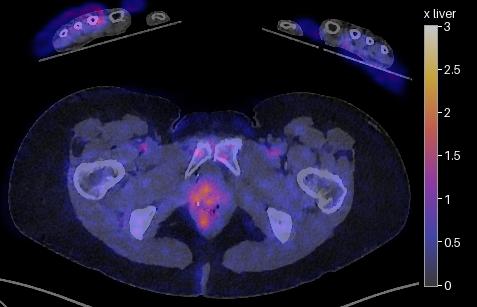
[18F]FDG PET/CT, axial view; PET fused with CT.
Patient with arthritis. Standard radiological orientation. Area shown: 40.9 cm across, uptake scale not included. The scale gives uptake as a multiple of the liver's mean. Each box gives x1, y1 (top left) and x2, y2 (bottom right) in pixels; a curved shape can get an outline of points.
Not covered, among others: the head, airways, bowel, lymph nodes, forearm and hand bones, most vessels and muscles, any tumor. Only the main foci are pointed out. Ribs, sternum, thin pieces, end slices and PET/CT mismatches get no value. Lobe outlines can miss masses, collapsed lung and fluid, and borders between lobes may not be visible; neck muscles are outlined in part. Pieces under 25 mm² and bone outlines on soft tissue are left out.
The slice passes through the pelvis.
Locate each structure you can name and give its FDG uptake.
The left gluteus maximus is at x1=228 y1=213 x2=336 y2=272, mean uptake 0.3 times the liver's. Right gluteus maximus, outline 75,197 110,211 119,229 134,239 143,242 167,240 179,245 188,253 187,263 183,266 148,263 118,252 84,226 75,212, mean uptake 0.3 times the liver's. The left iliopsoas is at x1=289 y1=147 x2=313 y2=166, mean uptake 0.3 times the liver's. Right iliopsoas x1=115 y1=143 x2=136 y2=161: mean uptake 0.4 times the liver's. Left pubic bone, x1=214 y1=137 x2=242 y2=175, mean uptake 0.8 times the liver's. The left ischium is at x1=268 y1=207 x2=291 y2=243, mean uptake 0.5 times the liver's. Right ischium, x1=129 y1=207 x2=156 y2=239, mean uptake 0.6 times the liver's. Right hip bone x1=184 y1=140 x2=211 y2=178: mean uptake 0.8 times the liver's. The left femur is at x1=298 y1=167 x2=346 y2=212, mean uptake 0.4 times the liver's. The right femur is at x1=73 y1=158 x2=125 y2=198, mean uptake 0.4 times the liver's.